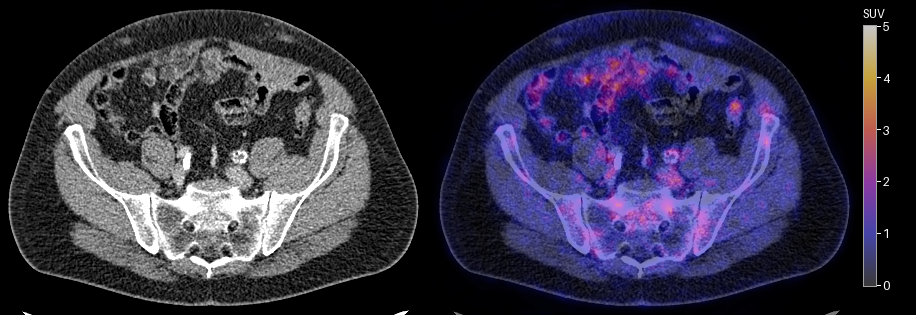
[18F]FDG PET/CT, transverse slice; CT on the left, PET fused with CT on the right.
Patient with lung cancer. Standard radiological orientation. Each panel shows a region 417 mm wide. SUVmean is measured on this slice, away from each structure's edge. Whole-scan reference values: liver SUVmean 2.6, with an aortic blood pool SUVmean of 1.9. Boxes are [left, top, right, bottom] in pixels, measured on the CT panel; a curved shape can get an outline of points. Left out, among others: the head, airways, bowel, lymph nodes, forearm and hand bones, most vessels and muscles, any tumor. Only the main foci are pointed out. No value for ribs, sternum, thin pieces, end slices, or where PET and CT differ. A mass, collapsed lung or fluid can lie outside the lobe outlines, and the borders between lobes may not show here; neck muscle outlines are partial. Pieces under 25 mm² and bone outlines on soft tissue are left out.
The slice passes through the pelvis.
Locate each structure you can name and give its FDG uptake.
Structures:
Left iliac artery: [233, 149, 247, 162]
Right iliac artery: [177, 146, 190, 161]
Left iliac vein: [227, 166, 253, 188]; SUVmean 2.0, below the liver
Right iliac vein: [171, 165, 184, 182]
Left deep back muscles: [227, 265, 241, 272]
Right deep back muscles: [173, 259, 202, 273]; SUVmean 0.9
Left gluteus maximus: outline 344,222 352,223 352,232 335,247 282,272 263,273 260,270 260,266 290,246; SUVmean 0.6
Right gluteus maximus: outline 74,223 149,254 158,263 161,275 137,272 82,247 71,238 70,226; SUVmean 0.5
Left gluteus medius: [290, 137, 367, 236]; SUVmean 0.9
Right gluteus medius: [54, 156, 130, 235]; SUVmean 0.8
Left iliopsoas: [250, 123, 329, 190]; SUVmean 0.8
Right iliopsoas: [88, 139, 175, 191]; SUVmean 0.8
Left ilium: outline 333,112 347,119 346,128 339,137 335,165 298,206 278,247 265,255 260,242 263,219 270,210 271,194 273,191 277,194 298,191 316,176 330,142; SUVmean 1.3
Right ilium: outline 76,123 82,128 90,159 103,179 128,194 149,194 150,216 159,237 155,253 137,241 122,203 86,175 74,158 65,131; SUVmean 1.2
Sacrum: [151, 186, 267, 276]; SUVmean 1.2